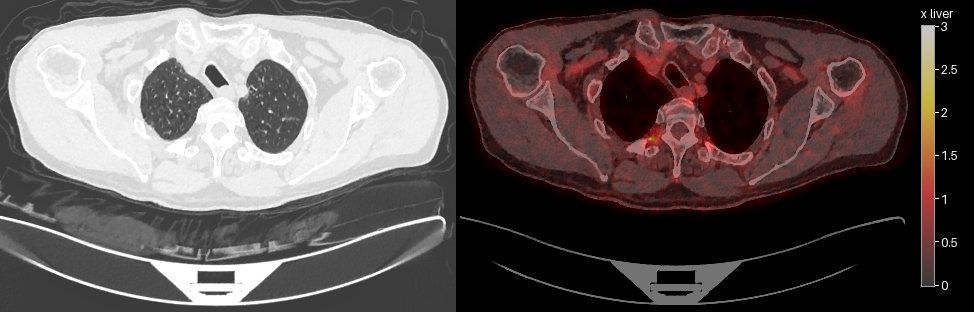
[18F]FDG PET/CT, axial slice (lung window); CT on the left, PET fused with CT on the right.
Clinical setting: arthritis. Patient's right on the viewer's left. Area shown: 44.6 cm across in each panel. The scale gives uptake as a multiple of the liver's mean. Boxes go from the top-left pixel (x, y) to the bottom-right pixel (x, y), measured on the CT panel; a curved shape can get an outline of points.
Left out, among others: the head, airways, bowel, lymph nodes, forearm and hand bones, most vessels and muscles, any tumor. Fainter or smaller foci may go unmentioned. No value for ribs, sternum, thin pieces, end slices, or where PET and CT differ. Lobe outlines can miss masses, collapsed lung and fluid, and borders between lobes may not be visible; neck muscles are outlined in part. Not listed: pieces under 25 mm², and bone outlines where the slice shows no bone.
Thoracic level.
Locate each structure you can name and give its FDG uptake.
| Structure | Location | Uptake |
|---|---|---|
| upper lobe of the left lung | (238, 59) to (309, 154) | about 0.2 x liver |
| upper lobe of the right lung | (139, 57) to (211, 140) | about 0.2 x liver |
| left paraspinal muscles | (223, 149) to (250, 176) | about 0.3 x liver |
| right paraspinal muscles | (181, 144) to (213, 174) | about 0.4 x liver |
| left clavicle | (242, 36) to (260, 56) | - |
| right clavicle | (175, 20) to (198, 48) | about 0.3 x liver |
| left humerus | (368, 57) to (406, 96) | about 0.2 x liver |
| right humerus | (37, 45) to (83, 97) | about 0.2 x liver |
| left scapula | outline (358, 88) (372, 98) (373, 108) (369, 116) (350, 126) (346, 144) (329, 164) (290, 183) (335, 156) (347, 134) | about 0.2 x liver |
| right scapula | outline (83, 82) (88, 82) (91, 89) (97, 130) (115, 151) (128, 157) (137, 166) (138, 171) (145, 175) (145, 180) (139, 177) (138, 171) (129, 160) (116, 156) (101, 142) (85, 114) (67, 105) (66, 98) (77, 91) | about 0.3 x liver |
| sternum | (199, 23) to (254, 44) | - |
| vertebrae (parts of three levels) | (209, 98) to (232, 107) and (205, 111) to (237, 130) and outline (229, 134) (237, 138) (237, 142) (224, 152) (220, 161) (220, 174) (215, 177) (212, 151) (201, 137) (209, 135) (213, 140) (220, 141) and (184, 145) to (200, 157) and (236, 148) to (249, 162) | about 0.5 x liver |
| right ribs | (146, 41) to (170, 69) and (127, 81) to (142, 103) and (197, 111) to (203, 121) and (135, 120) to (150, 139) and (162, 139) to (190, 153) | - |
| left ribs | (258, 28) to (291, 68) and (298, 69) to (316, 99) and (238, 115) to (243, 125) and (303, 120) to (313, 139) and (245, 142) to (291, 163) | - |